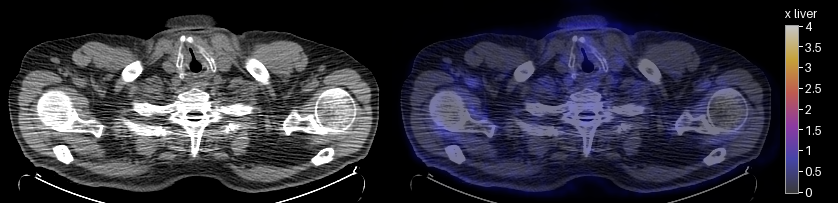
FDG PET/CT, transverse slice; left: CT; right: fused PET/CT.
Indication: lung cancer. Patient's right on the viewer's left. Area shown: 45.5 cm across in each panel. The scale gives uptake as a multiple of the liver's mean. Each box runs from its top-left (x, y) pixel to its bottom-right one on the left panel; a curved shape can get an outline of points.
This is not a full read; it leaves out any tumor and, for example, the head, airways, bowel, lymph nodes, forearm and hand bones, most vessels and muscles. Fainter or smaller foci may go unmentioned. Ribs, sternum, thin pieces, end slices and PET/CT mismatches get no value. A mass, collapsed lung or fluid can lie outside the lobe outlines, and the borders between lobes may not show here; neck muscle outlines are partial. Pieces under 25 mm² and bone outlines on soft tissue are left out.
Lower neck and top of the chest.
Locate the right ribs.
At (134, 103) to (172, 115) and (127, 122) to (164, 134).
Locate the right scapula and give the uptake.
At (59, 111) to (103, 136) and (53, 145) to (72, 162); mean uptake 0.2 times the liver's.
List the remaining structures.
Left deep back muscles: (202, 126) to (226, 153); mean uptake 0.2 times the liver's
Left ribs: (221, 105) to (251, 115) and (228, 124) to (234, 128)
Left scapula: (283, 112) to (324, 134) and (313, 148) to (334, 164); mean uptake 0.2 times the liver's
Left clavicle: (249, 60) to (268, 83)
Right humerus: (37, 90) to (74, 129); mean uptake 0.2 times the liver's
Right clavicle: (122, 62) to (140, 82)
Left humerus: (313, 88) to (355, 133); mean uptake 0.1 times the liver's
Vertebrae (parts of three levels): (179, 89) to (208, 105) and outline (205, 103) (221, 117) (217, 121) (210, 121) (203, 128) (197, 152) (193, 156) (189, 133) (181, 124) (169, 118) (181, 104) (199, 106) and (163, 130) to (168, 134); mean uptake 0.4 times the liver's
Right deep back muscles: (164, 126) to (189, 153); mean uptake 0.2 times the liver's